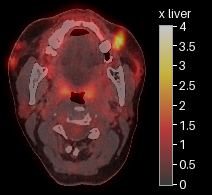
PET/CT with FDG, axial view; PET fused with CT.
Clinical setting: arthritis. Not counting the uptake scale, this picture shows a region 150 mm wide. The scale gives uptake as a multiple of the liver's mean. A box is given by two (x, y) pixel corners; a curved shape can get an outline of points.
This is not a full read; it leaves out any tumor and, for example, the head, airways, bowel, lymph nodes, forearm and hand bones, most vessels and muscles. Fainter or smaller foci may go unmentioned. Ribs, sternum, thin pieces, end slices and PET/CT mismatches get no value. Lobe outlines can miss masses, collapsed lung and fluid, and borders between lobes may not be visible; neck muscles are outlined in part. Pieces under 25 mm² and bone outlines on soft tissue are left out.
Level of the upper cervical spine.
Cervical vertebrae (parts of two levels): (67, 112)-(97, 126) and (53, 126)-(61, 132) and (90, 127)-(100, 137).
Focal uptake at the level of the upper neck, over 4 cm in front of the spine, left of the midline, at (111, 29)-(124, 50): peak uptake 3.4 times the liver's mean. Focal uptake at the level of the upper neck, right of the midline, in front of the spine, at (59, 85)-(71, 95): peak uptake 2.1 times the liver's mean. Focal uptake at the level of the upper neck, left of the midline, in front of the spine, at (81, 85)-(94, 98): peak uptake 2.0 times the liver's mean. Focal uptake at the level of the upper neck, over 4 cm in front of the spine, right of the midline, at (9, 57)-(15, 66): peak uptake 1.9 times the liver's mean.